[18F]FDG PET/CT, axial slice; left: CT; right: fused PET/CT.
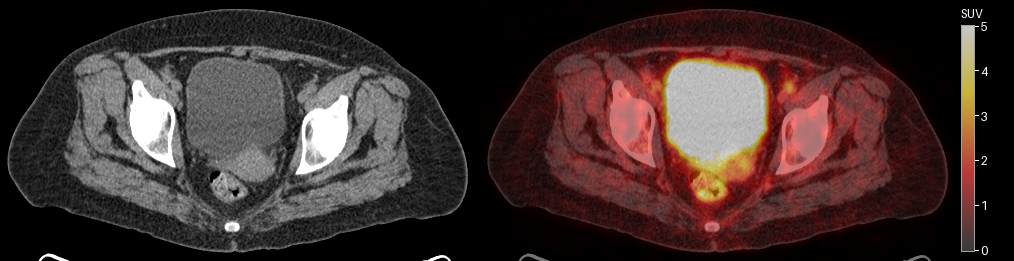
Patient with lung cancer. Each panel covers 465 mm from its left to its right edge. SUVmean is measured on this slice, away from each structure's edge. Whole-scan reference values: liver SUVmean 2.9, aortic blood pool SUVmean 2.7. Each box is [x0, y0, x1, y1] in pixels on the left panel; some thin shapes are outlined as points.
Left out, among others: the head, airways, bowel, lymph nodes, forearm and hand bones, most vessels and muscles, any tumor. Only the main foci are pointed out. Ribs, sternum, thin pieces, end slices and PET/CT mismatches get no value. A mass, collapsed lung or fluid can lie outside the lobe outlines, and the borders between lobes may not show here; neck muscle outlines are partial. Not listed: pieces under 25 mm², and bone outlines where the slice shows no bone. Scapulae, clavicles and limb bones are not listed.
Pelvis.
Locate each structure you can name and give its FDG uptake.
Left iliac or femoral artery: [307, 83, 317, 92]. The right iliac or femoral artery is at [163, 73, 171, 82]. The left iliac or femoral vein is at [298, 89, 308, 102]. The right iliac or femoral vein is at [170, 80, 182, 91]. Left gluteus maximus outline 393,163 402,164 405,170 403,180 396,188 379,196 285,223 266,220 267,212 286,198 316,187 352,180: SUVmean 0.7. Right gluteus maximus, outline 76,140 93,157 126,167 146,180 162,184 188,198 199,209 202,223 178,219 84,182 70,165 70,147, SUVmean 0.7. Left gluteus medius [353, 93, 399, 169]: SUVmean 0.9. The right gluteus medius is at [78, 78, 115, 152], SUVmean 0.8. Left gluteus minimus [340, 92, 369, 163]: SUVmean 1.1. Right gluteus minimus outline 112,77 117,78 122,86 123,114 140,151 129,148 119,137 107,111 107,90: SUVmean 1.2. Left iliopsoas, [306, 72, 359, 106], SUVmean 1.1. Right iliopsoas, [126, 60, 172, 100], SUVmean 1.1. Left hip bone, [296, 95, 348, 174], SUVmean 1.2. Right hip bone [130, 81, 174, 166]: SUVmean 1.4. The coccyx or lowest sacrum is at [226, 221, 239, 231].
Further areas of uptake in the abdomen or pelvis: [185, 62, 285, 164]; peak above SUV 5, the top of the scale.